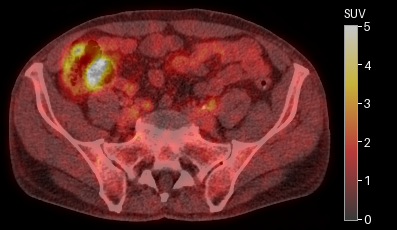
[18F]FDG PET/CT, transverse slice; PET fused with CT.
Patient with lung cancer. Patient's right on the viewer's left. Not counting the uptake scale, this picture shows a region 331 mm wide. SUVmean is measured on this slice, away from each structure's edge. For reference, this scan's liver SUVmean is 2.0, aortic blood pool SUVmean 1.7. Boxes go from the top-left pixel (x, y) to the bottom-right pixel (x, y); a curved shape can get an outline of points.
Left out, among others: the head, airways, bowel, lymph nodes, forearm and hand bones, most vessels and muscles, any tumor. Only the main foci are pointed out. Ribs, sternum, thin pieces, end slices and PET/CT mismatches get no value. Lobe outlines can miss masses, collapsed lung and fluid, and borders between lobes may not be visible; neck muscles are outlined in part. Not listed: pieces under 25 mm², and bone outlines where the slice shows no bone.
The slice passes through the pelvis.
The left iliac artery is at (207, 105) to (216, 113). Right iliac artery: (120, 97) to (128, 106). Left iliac vein (184, 105) to (216, 130): SUVmean about 1.6, below the liver. The right iliac vein is at (118, 108) to (134, 126), SUVmean about 1.9, similar to the liver. Left deep back muscles (172, 190) to (203, 212): SUVmean about 0.8. Right deep back muscles (127, 188) to (159, 210): SUVmean about 0.8. Left gluteus maximus, (235, 171) to (285, 201), SUVmean about 0.8. The right gluteus maximus is at (49, 173) to (97, 203), SUVmean about 0.7. The left gluteus medius is at outline (312, 96) (320, 102) (320, 127) (313, 146) (253, 180) (241, 180) (247, 165) (264, 148) (300, 124), SUVmean about 1.0. Right gluteus medius outline (18, 105) (23, 105) (36, 124) (88, 165) (94, 174) (91, 183) (36, 158) (27, 150) (16, 129) (15, 108): SUVmean about 0.8. Left gluteus minimus at (298, 87) to (308, 116). Right gluteus minimus at outline (27, 85) (31, 87) (35, 109) (54, 132) (50, 132) (36, 123) (30, 116) (27, 110). Left iliopsoas, (217, 71) to (291, 138), SUVmean about 0.9. Right iliopsoas (49, 87) to (119, 138): SUVmean about 1.0. Left ilium outline (295, 64) (302, 65) (308, 73) (299, 88) (293, 118) (249, 157) (237, 174) (231, 195) (222, 209) (212, 212) (206, 198) (209, 174) (229, 158) (233, 141) (256, 141) (274, 126) (286, 106): SUVmean about 1.5. Right ilium outline (35, 62) (42, 64) (49, 104) (57, 120) (81, 141) (102, 139) (99, 146) (103, 155) (125, 178) (125, 197) (119, 212) (110, 210) (101, 197) (97, 174) (83, 154) (41, 115) (36, 104) (35, 85) (26, 75): SUVmean about 1.4. The sacrum is at (103, 121) to (229, 189) and (138, 170) to (157, 190) and (161, 193) to (168, 201), SUVmean about 1.4.
Further areas of uptake in the abdomen or pelvis: (86, 57) to (107, 85); peak over SUV 5, where the scale ends.